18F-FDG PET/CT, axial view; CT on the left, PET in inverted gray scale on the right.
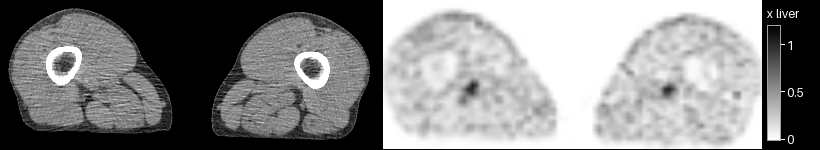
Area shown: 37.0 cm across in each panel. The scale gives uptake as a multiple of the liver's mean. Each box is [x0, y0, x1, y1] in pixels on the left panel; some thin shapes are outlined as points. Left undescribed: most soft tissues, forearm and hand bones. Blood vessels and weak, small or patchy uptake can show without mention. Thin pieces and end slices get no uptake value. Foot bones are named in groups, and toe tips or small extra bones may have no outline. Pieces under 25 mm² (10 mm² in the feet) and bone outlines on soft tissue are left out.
Thigh level.
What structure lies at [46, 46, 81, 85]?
Right femur, mean uptake 0.1 times the liver's.
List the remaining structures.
Left femur: [294, 51, 329, 88]; mean uptake 0.1 times the liver's